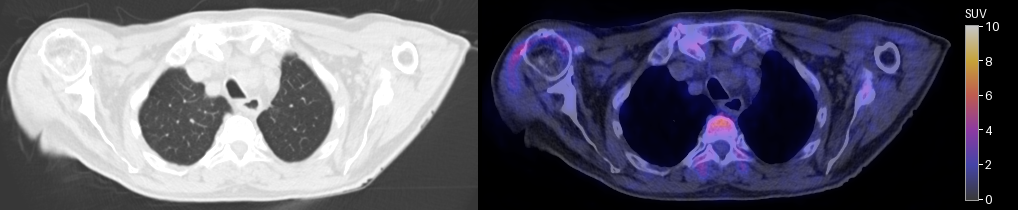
PET/CT with FDG, axial slice (lung window); left: CT; right: fused PET/CT.
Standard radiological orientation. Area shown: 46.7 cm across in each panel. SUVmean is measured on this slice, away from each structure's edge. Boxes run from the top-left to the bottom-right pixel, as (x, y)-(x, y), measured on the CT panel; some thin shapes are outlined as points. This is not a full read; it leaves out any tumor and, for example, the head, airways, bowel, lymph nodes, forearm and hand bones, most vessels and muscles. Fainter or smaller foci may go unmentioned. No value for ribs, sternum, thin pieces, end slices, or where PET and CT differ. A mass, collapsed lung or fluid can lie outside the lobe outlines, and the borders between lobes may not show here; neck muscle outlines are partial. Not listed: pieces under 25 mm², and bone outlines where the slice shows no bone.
The slice passes through the chest.
Structures:
Left upper lobe: (256, 53)-(332, 161); SUVmean 0.4
Right upper lobe: (138, 67)-(231, 164); SUVmean 0.5
Left thyroid lobe: (238, 70)-(255, 87)
Left deep back muscles: (246, 162)-(277, 183); SUVmean 1.5
Right deep back muscles: (204, 162)-(237, 184)
Left clavicle: (251, 36)-(264, 51)
Right clavicle: (195, 36)-(222, 60); SUVmean 2.7
Left humerus: (392, 42)-(417, 73); SUVmean 1.1
Right humerus: (39, 29)-(89, 81); SUVmean 1.4
Left scapula: outline (382, 69) (390, 75) (392, 96) (386, 105) (376, 110) (363, 147) (345, 171) (347, 161) (361, 146) (372, 115) (374, 96) (381, 83) (379, 75); SUVmean 2.2
Right scapula: outline (88, 66) (89, 81) (95, 92) (95, 120) (104, 136) (135, 171) (130, 171) (126, 163) (111, 152) (112, 147) (79, 110) (81, 96) (66, 91) and (91, 47)-(101, 54); SUVmean 1.6
Sternum: (195, 21)-(261, 43)
Vertebrae (parts of two levels): (221, 116)-(254, 141) and (241, 141)-(271, 163) and (206, 145)-(235, 168); SUVmean 4.5
Right ribs: (166, 39)-(189, 64) and (130, 84)-(148, 107) and (132, 121)-(138, 137) and (198, 137)-(223, 164) and (144, 153)-(186, 175)
Left ribs: (269, 24)-(289, 50) and (313, 61)-(337, 89) and (335, 108)-(343, 126) and (255, 135)-(265, 149) and (318, 139)-(337, 158)
There is a focus of increased uptake in the right arm or shoulder (peak SUV 4.5 in this picture), at (27, 43)-(42, 70). Focal uptake at the edge of the right deep back muscles, at (214, 161)-(223, 174): peak SUV 3.3 in this picture. At the edge of a vertebra, degenerative change or muscle can take up FDG; infection, inflammation or a tumor can look the same.